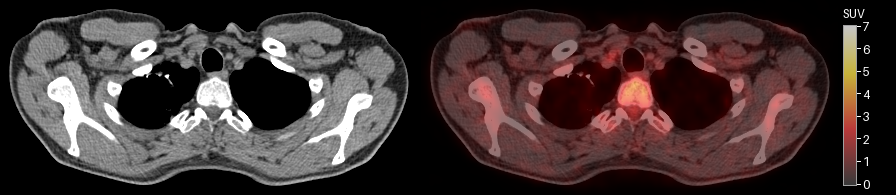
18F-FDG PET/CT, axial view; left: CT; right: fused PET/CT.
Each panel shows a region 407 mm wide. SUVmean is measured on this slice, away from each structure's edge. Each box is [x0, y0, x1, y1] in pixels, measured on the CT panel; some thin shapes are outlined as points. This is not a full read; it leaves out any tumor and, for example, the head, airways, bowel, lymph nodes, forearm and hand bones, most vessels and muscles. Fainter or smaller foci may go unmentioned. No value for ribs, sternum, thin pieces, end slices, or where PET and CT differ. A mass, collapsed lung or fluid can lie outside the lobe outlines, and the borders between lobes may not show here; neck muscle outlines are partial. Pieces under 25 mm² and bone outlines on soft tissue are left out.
The slice passes through the thoracic inlet.
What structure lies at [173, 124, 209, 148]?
Right paraspinal muscles, mean SUV 1.0.
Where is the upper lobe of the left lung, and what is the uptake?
At [230, 60, 309, 128]; mean SUV 0.5.
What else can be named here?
Left clavicle: [264, 38, 286, 58]; mean SUV 0.8
Right ribs: [133, 66, 151, 74] and [109, 83, 120, 96] and [105, 104, 121, 123] and [169, 112, 187, 127]
Vertebrae (parts of two levels): [196, 78, 231, 106] and [181, 109, 205, 131] and [221, 110, 246, 132]; mean SUV 3.1
Right clavicle: [131, 41, 154, 62]; mean SUV 0.5
Left ribs: [272, 60, 294, 71] and [309, 80, 322, 92] and [310, 100, 323, 117] and [238, 111, 251, 126]
Right scapula: outline 60,76 71,81 84,112 108,133 108,137 90,124 79,123 75,132 77,155 68,150 70,139 63,122 64,107 51,99 47,92 49,83; mean SUV 1.5
Left paraspinal muscles: [218, 126, 248, 151]; mean SUV 1.0
Upper lobe of the right lung: [119, 63, 197, 128]; mean SUV 0.8
Right lobe of the thyroid: [193, 41, 205, 53]
Left scapula: outline 358,92 370,94 371,102 354,116 344,146 344,159 334,163 340,137 330,134 313,139 341,120 349,99; mean SUV 1.4